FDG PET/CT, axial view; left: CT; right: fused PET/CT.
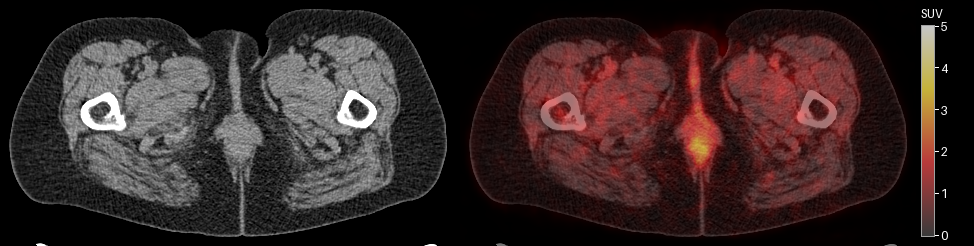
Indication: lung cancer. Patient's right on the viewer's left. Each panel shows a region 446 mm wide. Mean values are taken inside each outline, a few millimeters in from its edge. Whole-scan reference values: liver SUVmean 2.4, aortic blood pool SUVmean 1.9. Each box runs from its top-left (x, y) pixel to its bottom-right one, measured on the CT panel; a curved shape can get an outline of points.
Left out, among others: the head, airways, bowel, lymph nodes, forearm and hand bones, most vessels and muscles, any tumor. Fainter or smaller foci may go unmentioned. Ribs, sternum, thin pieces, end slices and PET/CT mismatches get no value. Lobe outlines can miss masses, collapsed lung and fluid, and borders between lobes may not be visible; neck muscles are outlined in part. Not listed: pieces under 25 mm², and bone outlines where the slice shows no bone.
Level of the upper thighs, below the pelvic bones.
Anatomy and uptake:
- Left gluteus maximus: (293, 142) to (386, 205); mean SUV 0.6
- Right gluteus maximus: (81, 139) to (194, 204); mean SUV 0.6
- Left femur: (337, 90) to (376, 127); mean SUV 0.8
- Right femur: (81, 92) to (125, 130); mean SUV 1.1